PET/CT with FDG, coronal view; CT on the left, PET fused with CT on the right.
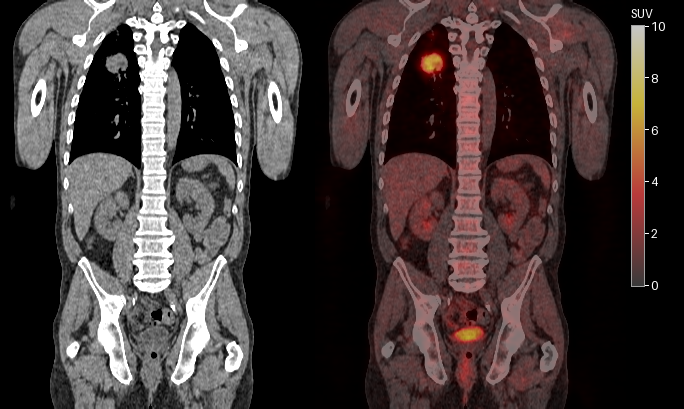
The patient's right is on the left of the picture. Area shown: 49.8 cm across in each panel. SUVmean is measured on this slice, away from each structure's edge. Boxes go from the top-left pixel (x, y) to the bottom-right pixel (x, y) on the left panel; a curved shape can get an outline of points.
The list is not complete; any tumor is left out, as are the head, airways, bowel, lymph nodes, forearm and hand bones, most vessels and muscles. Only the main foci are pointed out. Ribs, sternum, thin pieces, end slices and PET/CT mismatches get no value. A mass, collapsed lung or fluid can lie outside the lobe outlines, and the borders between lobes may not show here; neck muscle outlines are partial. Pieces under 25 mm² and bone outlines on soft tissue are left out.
The plane lies in the back part of the trunk.
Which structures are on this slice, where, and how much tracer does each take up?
Right adrenal: (129, 171) to (134, 177). Bladder: (138, 332) to (146, 339). The left kidney is at (176, 178) to (213, 232), mean SUV 1.4. The right kidney is at (94, 191) to (128, 239), mean SUV 1.6. The liver is at (68, 152) to (130, 239), mean SUV 1.3. Lower lobe of the left lung, (172, 58) to (236, 164), mean SUV 0.4. The lower lobe of the right lung is at (68, 86) to (140, 166), mean SUV 0.4. Upper lobe of the left lung, (173, 24) to (223, 78), mean SUV 0.3. Upper lobe of the right lung outline (111, 32) (113, 33) (104, 41) (104, 50) (99, 56) (99, 67) (107, 81) (121, 83) (125, 89) (120, 89) (119, 87) (111, 91) (91, 93) (80, 97) (92, 60) (103, 39): mean SUV 0.4. The pancreas is at (211, 184) to (214, 187). The spleen is at outline (201, 154) (217, 154) (228, 161) (234, 174) (232, 188) (229, 187) (225, 174) (218, 170) (217, 165) (212, 160) (197, 157), mean SUV 1.3. Stomach with its contents, (181, 156) to (207, 170), mean SUV 1.5. The aorta is at (166, 68) to (181, 149), mean SUV 1.0. Left iliac vein: (164, 287) to (176, 303). The left paraspinal muscles are at (161, 0) to (180, 18), mean SUV 1.1. Right paraspinal muscles, (133, 0) to (152, 18), mean SUV 1.1. Left gluteus maximus (214, 381) to (234, 408): mean SUV 0.5. The right gluteus maximus is at (70, 370) to (92, 408), mean SUV 0.4. Left gluteus medius (216, 266) to (244, 339): mean SUV 0.9. Right gluteus medius, (62, 268) to (87, 340), mean SUV 0.8. Left gluteus minimus, (206, 293) to (221, 339), mean SUV 1.0. Right gluteus minimus, (86, 291) to (99, 337), mean SUV 0.7. The left iliopsoas muscle is at outline (170, 210) (176, 214) (190, 246) (191, 262) (186, 277) (189, 278) (201, 266) (212, 263) (210, 273) (201, 288) (195, 295) (189, 295) (188, 297) (185, 295) (181, 281) (173, 271) (174, 253) (172, 246) (175, 233) (168, 222), mean SUV 0.6. Right iliopsoas muscle, outline (135, 204) (136, 228) (133, 233) (132, 269) (128, 277) (123, 281) (119, 292) (112, 294) (107, 292) (98, 282) (92, 271) (91, 263) (95, 263) (112, 276) (117, 275) (117, 270) (112, 264) (112, 251) (124, 218), mean SUV 0.7. The left iliac bone, acetabulum and ischium are at outline (219, 255) (222, 255) (226, 262) (210, 289) (204, 308) (204, 322) (209, 337) (195, 356) (191, 374) (179, 384) (174, 384) (171, 380) (171, 375) (178, 363) (181, 341) (188, 320) (186, 304) (189, 298) (197, 295) (206, 284), mean SUV 0.9. The right iliac bone, acetabulum and ischium are at outline (82, 257) (85, 257) (100, 286) (109, 295) (119, 296) (121, 307) (116, 320) (118, 321) (127, 367) (132, 377) (128, 384) (120, 382) (112, 374) (110, 356) (98, 340) (100, 304) (84, 275) (84, 270) (78, 264), mean SUV 0.9. Sacrum, (135, 280) to (168, 292), mean SUV 1.2. Left femur, (225, 341) to (242, 370), mean SUV 0.4. Right femur at (66, 341) to (78, 357). The left humerus is at (268, 83) to (281, 123), mean SUV 0.5. Right humerus (31, 79) to (45, 115): mean SUV 0.6. Left scapula, outline (204, 2) (220, 17) (230, 17) (239, 4) (245, 6) (239, 16) (236, 16) (231, 21) (236, 37) (243, 39) (246, 43) (245, 50) (236, 52) (232, 30) (225, 22) (221, 22) (210, 14) (205, 8), mean SUV 1.1. Right scapula outline (84, 0) (93, 0) (96, 4) (105, 4) (109, 0) (114, 1) (109, 7) (103, 8) (93, 17) (89, 23) (89, 31) (85, 34) (82, 46) (78, 46) (73, 42) (73, 36) (84, 33) (93, 14) (93, 9): mean SUV 0.7. Vertebrae (parts of 17 levels) (153, 2) to (160, 10) and (150, 13) to (163, 23) and (138, 19) to (175, 33) and (145, 34) to (152, 42) and (161, 34) to (167, 42) and (147, 47) to (152, 61) and (157, 49) to (163, 63) and (142, 62) to (165, 76) and (142, 79) to (163, 93) and (143, 94) to (163, 106) and (142, 109) to (163, 121) and (142, 124) to (163, 138) and (142, 139) to (165, 155) and (142, 158) to (165, 173) and (143, 176) to (165, 192) and (140, 195) to (165, 213) and (136, 216) to (171, 234) and (134, 236) to (174, 256) and (133, 259) to (172, 279): mean SUV 1.6. Right ribs: (126, 17) to (137, 27) and (133, 32) to (141, 40) and (94, 34) to (103, 46) and (134, 45) to (144, 53) and (84, 56) to (91, 68) and (137, 56) to (144, 67) and (140, 73) to (141, 80) and (78, 77) to (83, 89) and (71, 96) to (78, 106) and (68, 113) to (74, 125) and (67, 129) to (71, 142) and (64, 152) to (67, 164) and (64, 178) to (67, 188) and (68, 204) to (71, 211). Left ribs at (189, 11) to (204, 23) and (176, 21) to (184, 27) and (170, 34) to (177, 42) and (213, 39) to (221, 50) and (165, 47) to (173, 55) and (220, 58) to (228, 70) and (164, 58) to (168, 68) and (225, 77) to (232, 89) and (230, 96) to (236, 106) and (235, 114) to (240, 127) and (235, 133) to (240, 145) and (237, 154) to (240, 166) and (238, 180) to (242, 190) and (232, 204) to (236, 211).
On PET there is increased uptake at (140, 328) to (166, 340), in or next to the bladder (SUV up to 6.8 here).
A focus of increased uptake lies in the right lung field, at (104, 51) to (129, 76); SUV up to 6.7 here.